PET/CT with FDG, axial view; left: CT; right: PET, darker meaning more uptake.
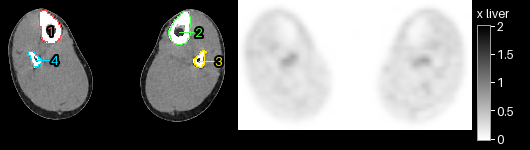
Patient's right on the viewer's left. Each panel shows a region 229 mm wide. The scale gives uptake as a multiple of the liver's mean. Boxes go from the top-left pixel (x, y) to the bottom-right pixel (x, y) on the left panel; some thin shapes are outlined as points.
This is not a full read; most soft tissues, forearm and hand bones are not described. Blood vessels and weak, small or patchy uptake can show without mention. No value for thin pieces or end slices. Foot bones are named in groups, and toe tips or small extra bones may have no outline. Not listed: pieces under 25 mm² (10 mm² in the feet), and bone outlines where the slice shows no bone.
Lower legs.
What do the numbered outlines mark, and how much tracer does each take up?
1: right tibia, mean uptake 0.1 times the liver's
2: left tibia, mean uptake 0.1 times the liver's
3: left fibula
4: right fibula